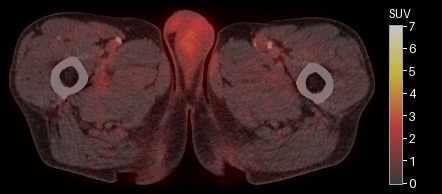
[18F]FDG PET/CT, axial slice; fused image.
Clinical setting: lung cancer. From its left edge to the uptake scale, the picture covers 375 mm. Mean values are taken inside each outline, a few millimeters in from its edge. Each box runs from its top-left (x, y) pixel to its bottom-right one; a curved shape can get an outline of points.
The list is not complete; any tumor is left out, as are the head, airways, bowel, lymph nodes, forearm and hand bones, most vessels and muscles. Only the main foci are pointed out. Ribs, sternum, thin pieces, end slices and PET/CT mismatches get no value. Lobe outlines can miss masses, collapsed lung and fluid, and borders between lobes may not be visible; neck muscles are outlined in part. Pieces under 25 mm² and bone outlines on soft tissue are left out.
Upper thighs.
| Structure | Location | Uptake |
|---|---|---|
| left gluteus maximus | (245, 116) to (333, 168) | SUVmean about 0.5 |
| right gluteus maximus | (55, 118) to (134, 164) | SUVmean about 0.4 |
| left femur | (296, 63) to (333, 103) | SUVmean about 0.4 |
| right femur | (50, 57) to (87, 98) | SUVmean about 0.3 |